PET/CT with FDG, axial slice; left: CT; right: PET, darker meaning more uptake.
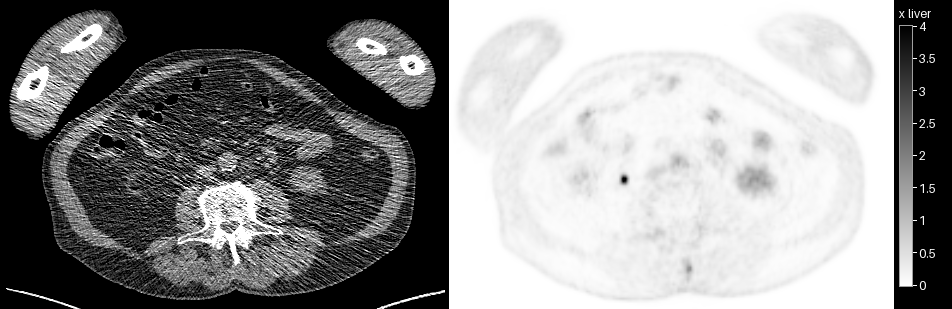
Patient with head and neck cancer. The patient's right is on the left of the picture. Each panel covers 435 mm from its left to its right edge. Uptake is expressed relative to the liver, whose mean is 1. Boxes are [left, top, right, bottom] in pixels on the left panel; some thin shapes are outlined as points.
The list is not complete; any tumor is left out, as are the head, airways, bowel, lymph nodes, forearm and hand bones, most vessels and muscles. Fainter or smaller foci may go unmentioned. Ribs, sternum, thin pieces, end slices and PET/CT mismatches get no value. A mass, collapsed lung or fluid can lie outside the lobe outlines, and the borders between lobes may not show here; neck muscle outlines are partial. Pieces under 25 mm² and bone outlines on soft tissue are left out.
The slice passes through the abdomen.
[{"structure": "left kidney", "location": "[288, 167, 322, 194]", "uptake": "mean uptake 1.3 times the liver's"}, {"structure": "right kidney", "location": "[125, 170, 140, 184]"}, {"structure": "aorta", "location": "[216, 153, 235, 172]", "uptake": "mean uptake 0.9 times the liver's"}, {"structure": "inferior vena cava", "location": "[194, 165, 215, 178]"}, {"structure": "left deep back muscles", "location": "[243, 237, 308, 284]", "uptake": "mean uptake 0.3 times the liver's"}, {"structure": "right deep back muscles", "location": "[157, 245, 230, 287]", "uptake": "mean uptake 0.3 times the liver's"}, {"structure": "left psoas", "location": "[257, 182, 288, 222]", "uptake": "mean uptake 0.2 times the liver's"}, {"structure": "right psoas", "location": "[177, 189, 197, 228]", "uptake": "mean uptake 0.2 times the liver's"}, {"structure": "vertebrae (parts of two levels)", "location": "outline 230,184 243,188 251,211 260,223 281,232 258,233 250,240 237,232 233,237 237,261 223,234 213,245 195,240 178,241 206,224 199,196 208,189 and [237, 235, 247, 245] and [217, 237, 225, 248]", "uptake": "mean uptake 0.3 times the liver's"}]
Further areas of uptake in the abdomen or pelvis: [172, 176, 178, 183]; peak above 4 times the liver's mean, the top of the scale.